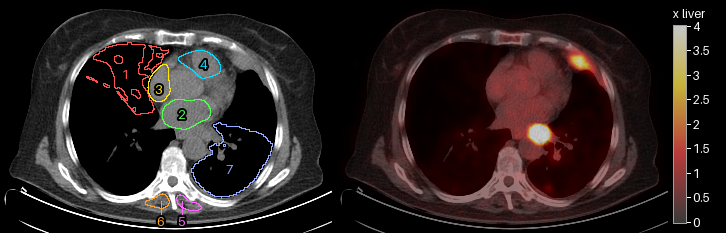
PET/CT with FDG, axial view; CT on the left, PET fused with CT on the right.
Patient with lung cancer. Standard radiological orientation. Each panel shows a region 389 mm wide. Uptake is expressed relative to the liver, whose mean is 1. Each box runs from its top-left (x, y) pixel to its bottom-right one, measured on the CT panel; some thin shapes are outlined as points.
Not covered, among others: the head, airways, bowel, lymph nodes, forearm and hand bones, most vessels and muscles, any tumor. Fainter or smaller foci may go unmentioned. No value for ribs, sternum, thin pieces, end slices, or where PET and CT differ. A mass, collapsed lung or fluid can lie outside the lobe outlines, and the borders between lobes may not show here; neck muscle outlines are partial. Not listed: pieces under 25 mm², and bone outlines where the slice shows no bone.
Chest.
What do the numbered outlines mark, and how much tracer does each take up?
1: right middle lobe, mean uptake 0.2 times the liver's
2: left atrium, mean uptake 0.8 times the liver's
3: right atrium, mean uptake 0.8 times the liver's
4: right ventricle, mean uptake 0.7 times the liver's
5: left deep back muscles
6: right deep back muscles, mean uptake 0.3 times the liver's
7: left lower lobe, mean uptake 0.4 times the liver's
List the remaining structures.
Right lower lobe: (88, 110) to (174, 195); mean uptake 0.3 times the liver's
Left upper lobe: (219, 70) to (276, 142); mean uptake 0.2 times the liver's
Myocardium: (202, 74) to (230, 107); mean uptake 0.5 times the liver's
Aorta: (171, 73) to (194, 95) and (182, 138) to (207, 160); mean uptake 0.8 times the liver's
Left scapula: (269, 169) to (288, 185)
Right scapula: (59, 164) to (85, 192)
Sternum: (159, 31) to (188, 44)
Vertebrae (parts of two levels): outline (173, 152) (184, 159) (182, 183) (191, 192) (193, 200) (175, 189) (162, 190) (149, 197) (163, 180) (163, 156) (168, 155) (166, 159) (170, 161) (169, 167) (173, 161) (178, 162) and (168, 191) to (175, 208)
Right ribs: (71, 57) to (87, 82) and (63, 101) to (68, 124) and (67, 139) to (77, 163) and outline (159, 173) (160, 180) (146, 196) (131, 201) (112, 201) (102, 196) (102, 192) (119, 197) (135, 195) (145, 190)
Left ribs: (232, 44) to (236, 48) and (266, 71) to (277, 98) and (275, 125) to (281, 148) and (255, 165) to (271, 188) and outline (187, 174) (190, 183) (200, 194) (214, 200) (231, 201) (232, 203) (226, 206) (213, 205) (201, 200) (184, 182) (184, 177)
A focus of increased uptake lies in the chest, left of the midline, next to the left lower lobe and the left atrium, at (190, 123) to (216, 145); peak over 4 x liver, where the scale ends. There is a focus of increased uptake in the chest, left of the midline, next to the left upper lobe (peak uptake 3.8 times the liver's mean), at (233, 53) to (257, 71).